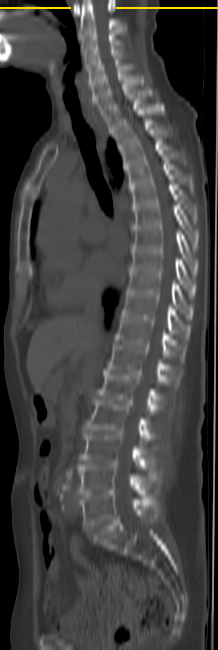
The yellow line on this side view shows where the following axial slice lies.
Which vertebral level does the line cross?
Level: C1.
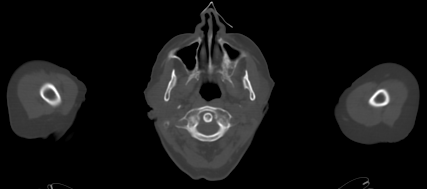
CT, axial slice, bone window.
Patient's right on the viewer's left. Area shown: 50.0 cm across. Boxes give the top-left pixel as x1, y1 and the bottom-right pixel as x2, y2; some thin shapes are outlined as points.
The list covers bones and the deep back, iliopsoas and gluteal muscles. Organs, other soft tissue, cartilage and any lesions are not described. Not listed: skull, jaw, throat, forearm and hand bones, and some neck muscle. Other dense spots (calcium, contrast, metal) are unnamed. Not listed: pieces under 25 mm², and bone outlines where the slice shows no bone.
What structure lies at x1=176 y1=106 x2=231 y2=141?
C1 vertebra.
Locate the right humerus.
At x1=39 y1=81 x2=60 y2=106.
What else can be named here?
Left humerus: x1=369 y1=88 x2=391 y2=106
Part of C2: x1=203 y1=113 x2=212 y2=122